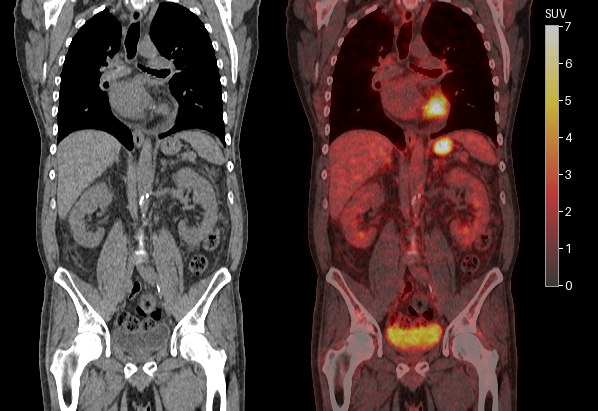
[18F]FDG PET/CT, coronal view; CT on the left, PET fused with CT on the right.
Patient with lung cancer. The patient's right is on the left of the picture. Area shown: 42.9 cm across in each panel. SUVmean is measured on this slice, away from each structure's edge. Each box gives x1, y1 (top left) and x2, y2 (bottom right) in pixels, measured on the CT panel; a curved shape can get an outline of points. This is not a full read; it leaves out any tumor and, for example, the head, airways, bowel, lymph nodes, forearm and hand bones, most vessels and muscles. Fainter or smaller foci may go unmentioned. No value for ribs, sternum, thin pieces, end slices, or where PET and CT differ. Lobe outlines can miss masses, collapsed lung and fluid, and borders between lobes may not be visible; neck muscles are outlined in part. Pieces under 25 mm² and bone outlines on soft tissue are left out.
The plane lies in the middle of the trunk.
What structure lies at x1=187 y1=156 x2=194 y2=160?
Pancreas.
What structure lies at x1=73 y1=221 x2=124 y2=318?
Right iliopsoas muscle, mean SUV 0.8.
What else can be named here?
Left iliopsoas muscle: x1=154 y1=227 x2=211 y2=318 and x1=203 y1=375 x2=205 y2=380; mean SUV 0.8
Right kidney: x1=69 y1=182 x2=111 y2=247; mean SUV 1.8
Right ribs: x1=93 y1=6 x2=105 y2=12 and x1=75 y1=21 x2=84 y2=27 and x1=66 y1=38 x2=70 y2=46 and x1=59 y1=56 x2=64 y2=65 and x1=56 y1=77 x2=59 y2=83 and x1=53 y1=92 x2=58 y2=100 and x1=52 y1=107 x2=56 y2=115 and x1=53 y1=124 x2=56 y2=134 and x1=50 y1=143 x2=55 y2=153 and x1=50 y1=169 x2=53 y2=177 and x1=51 y1=199 x2=54 y2=207
Left scapula: outline 214,0 230,0 229,31 236,51 236,76 234,82 232,80 228,38 219,9; mean SUV 1.1
Lower lobe of the left lung: x1=158 y1=73 x2=225 y2=145; mean SUV 0.4
Right gluteus medius: x1=49 y1=285 x2=64 y2=350; mean SUV 0.6
Left pubis: x1=143 y1=362 x2=156 y2=376; mean SUV 1.2
Right scapula: x1=43 y1=0 x2=65 y2=29 and x1=43 y1=64 x2=45 y2=74; mean SUV 1.1
Right femur: x1=50 y1=332 x2=101 y2=410; mean SUV 0.6
Right pubis: x1=123 y1=362 x2=136 y2=378
Left iliac artery: x1=151 y1=268 x2=160 y2=290
Spleen: x1=174 y1=129 x2=223 y2=164; mean SUV 2.0
Left adrenal: x1=161 y1=158 x2=174 y2=170
Aorta: x1=137 y1=135 x2=152 y2=211 and x1=139 y1=43 x2=157 y2=59; mean SUV 1.5
Left kidney: x1=173 y1=167 x2=217 y2=243; mean SUV 1.8
Upper lobe of the right lung: x1=60 y1=9 x2=120 y2=87; mean SUV 0.5
Middle lobe of the right lung: x1=59 y1=79 x2=101 y2=97
Liver: x1=57 y1=129 x2=120 y2=217; mean SUV 2.0
Right adrenal: x1=109 y1=154 x2=119 y2=166
Left gluteus medius: x1=217 y1=283 x2=232 y2=341; mean SUV 0.7
Right gluteus minimus: x1=59 y1=293 x2=77 y2=346; mean SUV 0.8
Right humerus: x1=45 y1=0 x2=50 y2=1
Right iliac vein: x1=118 y1=261 x2=131 y2=299; mean SUV 0.9
Lower lobe of the right lung: x1=57 y1=92 x2=131 y2=149; mean SUV 0.4
Upper lobe of the left lung: x1=150 y1=2 x2=216 y2=89; mean SUV 0.5
Bladder: x1=114 y1=323 x2=169 y2=352; SUV up to 5.7 here
Stomach with its contents: x1=161 y1=137 x2=180 y2=153; above the display maximum of SUV 7
Left femur: x1=179 y1=332 x2=225 y2=410; mean SUV 0.6
Vertebrae (parts of two levels): x1=131 y1=0 x2=145 y2=8 and x1=134 y1=236 x2=145 y2=252
Right iliac bone and acetabulum: outline 59,266 67,270 79,292 102,317 108,334 108,356 106,356 106,345 102,341 98,341 92,335 80,335 78,331 78,306 67,289 54,279; mean SUV 1.1
Left iliac bone and acetabulum: outline 221,266 225,266 225,269 229,272 229,281 225,282 211,297 203,317 201,335 191,333 184,337 182,341 176,342 175,356 172,356 170,343 174,328 198,301 198,298 202,296 216,270; mean SUV 1.0
Left iliac vein: x1=137 y1=265 x2=155 y2=286 and x1=164 y1=300 x2=170 y2=314; mean SUV 1.1
Left gluteus minimus: x1=206 y1=298 x2=221 y2=344; mean SUV 0.9
Left ribs: x1=169 y1=0 x2=177 y2=1 and x1=190 y1=8 x2=199 y2=14 and x1=204 y1=24 x2=211 y2=31 and x1=212 y1=41 x2=216 y2=50 and x1=216 y1=60 x2=221 y2=68 and x1=220 y1=77 x2=225 y2=85 and x1=222 y1=92 x2=225 y2=102 and x1=223 y1=113 x2=225 y2=123 and x1=225 y1=133 x2=229 y2=144 and x1=228 y1=161 x2=232 y2=170 and x1=228 y1=191 x2=232 y2=202
Left atrium: x1=111 y1=79 x2=150 y2=117; mean SUV 1.4
Pulmonary artery: x1=101 y1=66 x2=126 y2=82 and x1=151 y1=58 x2=172 y2=68; mean SUV 1.3